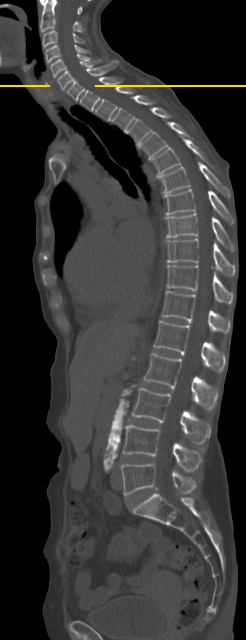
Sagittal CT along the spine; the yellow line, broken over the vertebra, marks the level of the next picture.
Level: C7.
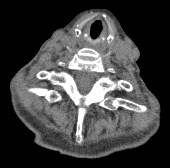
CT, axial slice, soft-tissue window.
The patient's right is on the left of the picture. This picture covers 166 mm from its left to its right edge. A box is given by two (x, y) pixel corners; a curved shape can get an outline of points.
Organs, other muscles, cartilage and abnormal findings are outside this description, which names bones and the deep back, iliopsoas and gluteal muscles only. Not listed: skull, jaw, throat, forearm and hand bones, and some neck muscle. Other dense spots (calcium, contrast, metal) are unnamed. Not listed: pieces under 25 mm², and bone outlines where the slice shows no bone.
Structures:
Part of C6: (79, 48)-(98, 57)
C7: (59, 54)-(104, 72)
Part of T1: (49, 71)-(79, 104) and (86, 78)-(118, 104)
Part of T2: (75, 108)-(85, 141) and (99, 96)-(116, 109) and (46, 90)-(61, 103)
Left rib 1: (118, 80)-(132, 90)
Left rib 2: (115, 98)-(145, 110)
Right rib 1: (37, 71)-(48, 78)
Right rib 2: (31, 88)-(50, 97)
Left paraspinal muscles: (85, 111)-(107, 140)
Right paraspinal muscles: (51, 102)-(73, 135)